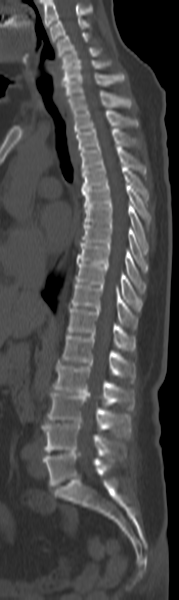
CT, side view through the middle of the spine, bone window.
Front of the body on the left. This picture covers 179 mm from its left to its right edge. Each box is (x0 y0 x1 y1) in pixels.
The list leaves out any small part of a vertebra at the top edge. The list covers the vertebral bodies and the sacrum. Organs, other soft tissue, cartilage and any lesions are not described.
Vertebral levels from the top down:
- C2: (44 0 58 26) (cut by the top edge)
- C3: (50 24 63 37)
- C4: (58 40 69 51)
- C5: (62 54 76 65)
- C6: (65 66 80 77)
- C7: (66 81 81 92)
- T1: (70 96 85 111)
- T2: (74 114 91 128)
- T3: (77 132 96 146)
- T4: (81 150 100 167)
- T5: (83 168 106 185)
- T6: (85 189 109 205)
- T7: (86 207 111 224)
- T8: (84 228 111 242)
- T9: (82 246 108 263)
- T10: (77 266 103 284)
- T11: (74 285 100 305)
- T12: (70 309 96 332)
- L1: (64 336 93 362)
- L2: (56 366 89 392)
- L3: (50 394 82 419)
- L4: (44 423 77 449)
- L5: (47 453 74 482)
- Sacrum and coccyx: (55 477 147 587)